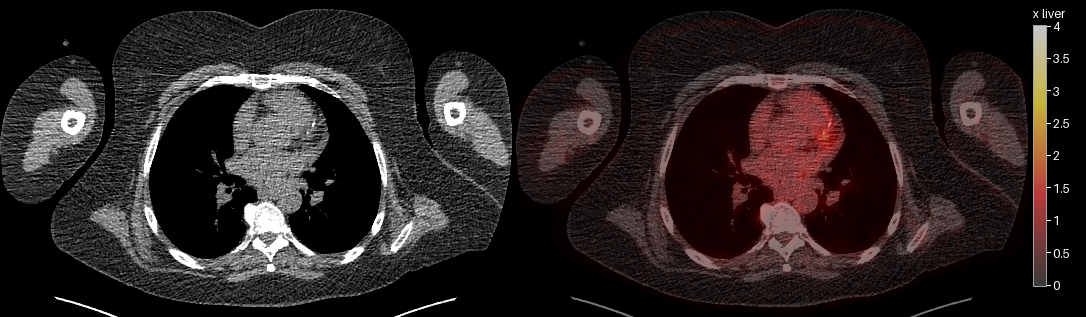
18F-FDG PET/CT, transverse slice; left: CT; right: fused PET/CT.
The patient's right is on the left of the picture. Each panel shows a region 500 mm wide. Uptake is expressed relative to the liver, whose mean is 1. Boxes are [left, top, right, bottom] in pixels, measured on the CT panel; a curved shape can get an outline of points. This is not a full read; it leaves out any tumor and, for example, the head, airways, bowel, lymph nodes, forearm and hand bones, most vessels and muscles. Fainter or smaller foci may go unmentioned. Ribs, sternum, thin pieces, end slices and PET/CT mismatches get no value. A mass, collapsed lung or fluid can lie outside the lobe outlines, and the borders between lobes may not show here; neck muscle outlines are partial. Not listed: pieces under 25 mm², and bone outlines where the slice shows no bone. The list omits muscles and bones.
Thoracic level.
On this slice:
Left lower lobe: [290, 194, 375, 253]; mean uptake 0.2 times the liver's
Right lower lobe: [152, 186, 257, 258]; mean uptake 0.2 times the liver's
Right middle lobe: [150, 113, 232, 196]; mean uptake 0.2 times the liver's
Left upper lobe: [299, 85, 380, 215]; mean uptake 0.2 times the liver's
Right upper lobe: [167, 87, 251, 132]; mean uptake 0.2 times the liver's
Left atrium: [243, 149, 294, 185]; mean uptake 0.8 times the liver's
Right atrium: [232, 107, 251, 143]; mean uptake 0.8 times the liver's
Right ventricle: [264, 92, 313, 131]; mean uptake 0.9 times the liver's
Aorta: [250, 117, 284, 145] and [276, 188, 301, 213]; mean uptake 0.8 times the liver's